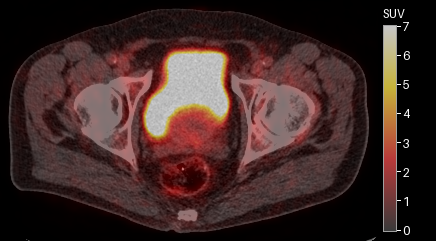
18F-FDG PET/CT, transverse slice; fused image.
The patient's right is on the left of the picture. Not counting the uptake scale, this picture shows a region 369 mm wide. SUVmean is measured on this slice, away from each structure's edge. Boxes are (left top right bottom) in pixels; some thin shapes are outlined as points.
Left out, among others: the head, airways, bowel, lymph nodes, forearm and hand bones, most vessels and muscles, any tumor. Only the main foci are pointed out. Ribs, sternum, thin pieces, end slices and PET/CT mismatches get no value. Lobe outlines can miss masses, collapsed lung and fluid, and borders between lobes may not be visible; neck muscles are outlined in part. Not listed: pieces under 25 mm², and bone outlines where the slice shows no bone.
Pelvic level.
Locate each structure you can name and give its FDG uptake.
| Structure | Location | Uptake |
|---|---|---|
| urinary bladder | (144 49 228 146) | peak above SUV 7, the top of the scale |
| left external iliac or femoral artery | (262 56 272 66) | - |
| right external iliac or femoral artery | (105 53 117 63) | - |
| left external iliac or femoral vein | (250 60 261 73) | - |
| right external iliac or femoral vein | (118 56 129 70) | - |
| left gluteus maximus | outline 339,144 344,145 344,153 326,183 235,215 221,218 213,215 213,208 245,182 | SUVmean 0.5 |
| right gluteus maximus | (33 141 157 215) | SUVmean 0.4 |
| left gluteus medius | (321 97 346 147) | SUVmean 0.6 |
| right gluteus medius | (24 79 55 138) | SUVmean 0.6 |
| left gluteus minimus | outline 325,85 331,85 332,88 331,110 314,135 310,136 310,131 318,121 324,106 | - |
| right gluteus minimus | (50 87 77 133) | SUVmean 0.6 |
| left iliopsoas | (262 54 304 81) | SUVmean 0.8 |
| right iliopsoas | (76 54 110 78) | SUVmean 0.7 |
| left hip bone around the acetabulum | outline 231,75 270,82 270,94 256,108 262,110 265,121 274,129 298,132 290,143 254,158 241,169 240,162 248,144 248,119 242,99 232,89 | SUVmean 1.0 |
| right hip bone around the acetabulum | outline 150,70 149,86 136,101 130,121 130,146 135,158 135,163 131,164 102,148 84,130 87,127 102,129 116,117 119,101 107,89 108,82 116,78 139,78 | SUVmean 1.0 |
| coccyx or lowest sacrum | (177 210 196 220) | - |
| left femur | (259 84 314 136) | SUVmean 0.5 |
| right femur | (73 83 121 132) | SUVmean 0.5 |